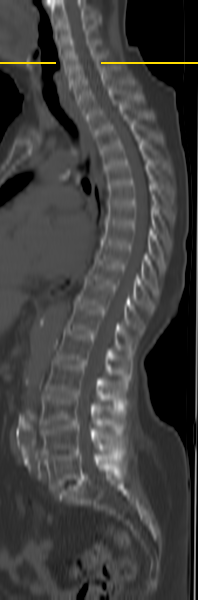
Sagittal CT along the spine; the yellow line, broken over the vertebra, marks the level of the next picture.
The line runs through the body of C5.
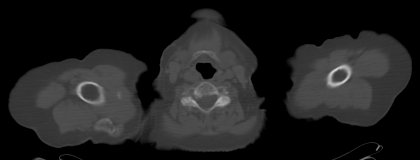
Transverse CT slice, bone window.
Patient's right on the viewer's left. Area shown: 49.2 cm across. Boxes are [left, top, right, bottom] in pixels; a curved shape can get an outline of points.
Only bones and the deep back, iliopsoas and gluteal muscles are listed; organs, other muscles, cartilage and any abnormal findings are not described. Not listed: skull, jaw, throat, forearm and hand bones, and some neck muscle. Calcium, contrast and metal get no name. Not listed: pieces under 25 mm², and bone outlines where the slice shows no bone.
C5 vertebra at outline 202,82 208,82 215,87 225,87 227,93 224,95 229,101 224,105 215,106 206,113 203,112 201,109 208,110 226,98 217,94 197,96 193,89 189,89 185,95 182,94 186,87 196,87. The part of C6 is at [183, 97, 199, 108] and [216, 97, 225, 103]. Left humerus at [326, 64, 352, 87]. Right humerus at [76, 81, 104, 104]. Right scapula at [99, 119, 108, 127]. Left deep back muscles (part): [215, 117, 224, 125]. Right deep back muscles (part): [182, 116, 197, 127].